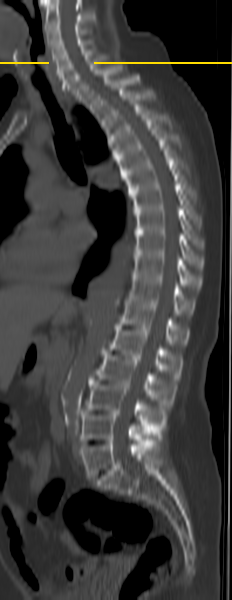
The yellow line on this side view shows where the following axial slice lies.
The line runs through the body of C5.
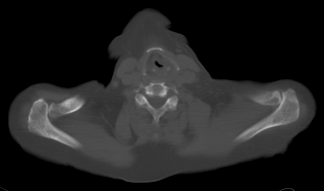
CT, axial slice, bone window.
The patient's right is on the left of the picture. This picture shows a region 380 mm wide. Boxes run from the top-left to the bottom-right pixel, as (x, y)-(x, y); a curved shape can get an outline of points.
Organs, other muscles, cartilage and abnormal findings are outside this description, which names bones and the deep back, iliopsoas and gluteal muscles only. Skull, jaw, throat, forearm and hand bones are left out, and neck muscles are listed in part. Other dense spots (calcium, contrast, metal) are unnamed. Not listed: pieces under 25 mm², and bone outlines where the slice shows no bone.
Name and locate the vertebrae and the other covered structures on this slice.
C5 vertebra: (135, 82)-(177, 98). Part of C6: outline (137, 94) (142, 95) (155, 109) (160, 108) (170, 97) (177, 98) (177, 101) (172, 109) (167, 109) (158, 118) (156, 124) (152, 113) (137, 103) (135, 99). Left clavicle: (254, 92)-(280, 103). Right clavicle at (48, 98)-(82, 116). The left scapula is at outline (285, 92) (290, 92) (296, 100) (296, 117) (247, 138) (240, 138) (277, 109) (281, 94). Right scapula: outline (39, 99) (48, 104) (49, 123) (72, 139) (75, 146) (30, 127) (30, 112) (35, 101). Left deep back muscles (part) at (163, 118)-(182, 136). Right deep back muscles (part): (133, 118)-(149, 135).